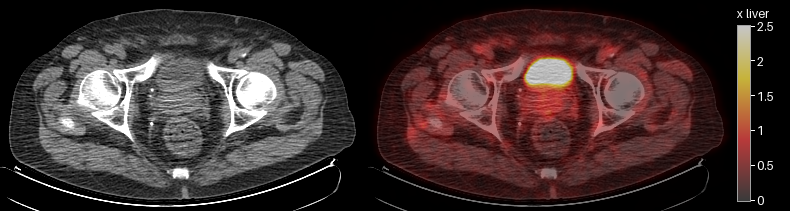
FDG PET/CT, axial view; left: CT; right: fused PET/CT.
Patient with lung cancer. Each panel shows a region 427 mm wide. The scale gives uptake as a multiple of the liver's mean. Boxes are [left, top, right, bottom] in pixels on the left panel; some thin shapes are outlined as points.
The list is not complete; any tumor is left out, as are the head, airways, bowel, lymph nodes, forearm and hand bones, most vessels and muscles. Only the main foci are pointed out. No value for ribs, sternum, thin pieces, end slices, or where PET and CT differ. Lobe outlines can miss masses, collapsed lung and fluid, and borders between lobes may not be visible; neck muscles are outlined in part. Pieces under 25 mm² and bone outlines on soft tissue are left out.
Pelvic level.
On this slice:
Urinary bladder: [156, 58, 204, 91]; peak above 2.5 times the liver's mean, the top of the scale
Left external iliac or femoral artery: [239, 48, 248, 57]
Right femoral artery: [105, 45, 113, 53]
Left external iliac or femoral vein: [228, 50, 238, 63]
Right femoral vein: [114, 48, 125, 59]
Left gluteus maximus: outline 311,127 316,127 316,137 295,154 217,181 202,183 198,180 200,172 210,163 239,146 267,138 293,135; mean uptake 0.3 times the liver's
Right gluteus maximus: [43, 134, 162, 186]; mean uptake 0.3 times the liver's
Left gluteus medius: outline 309,92 314,96 314,100 308,120 295,130 285,130 287,125 304,114 303,97
Right gluteus medius: [41, 97, 66, 131]; mean uptake 0.6 times the liver's
Left gluteus minimus: outline 290,77 295,81 294,100 287,109 273,118 285,98
Left iliopsoas: [244, 49, 278, 70]; mean uptake 0.4 times the liver's
Right iliopsoas: [77, 50, 106, 66]; mean uptake 0.3 times the liver's
Left hip bone around the acetabulum: outline 211,64 245,71 239,88 240,96 247,104 264,110 265,114 244,128 225,135 231,123 231,110 223,86 210,74; mean uptake 0.4 times the liver's
Right hip bone around the acetabulum: outline 152,57 156,59 154,70 147,78 134,85 128,100 126,123 131,139 98,119 93,112 110,107 125,92 125,83 115,77 114,70 141,66; mean uptake 0.4 times the liver's
Coccyx or lowest sacrum: [167, 168, 194, 177]
Left femur: [237, 72, 276, 110]; mean uptake 0.1 times the liver's
Right femur: [77, 70, 120, 111] and [63, 119, 72, 127]; mean uptake 0.3 times the liver's